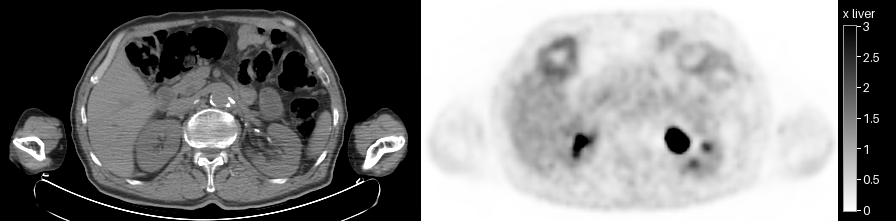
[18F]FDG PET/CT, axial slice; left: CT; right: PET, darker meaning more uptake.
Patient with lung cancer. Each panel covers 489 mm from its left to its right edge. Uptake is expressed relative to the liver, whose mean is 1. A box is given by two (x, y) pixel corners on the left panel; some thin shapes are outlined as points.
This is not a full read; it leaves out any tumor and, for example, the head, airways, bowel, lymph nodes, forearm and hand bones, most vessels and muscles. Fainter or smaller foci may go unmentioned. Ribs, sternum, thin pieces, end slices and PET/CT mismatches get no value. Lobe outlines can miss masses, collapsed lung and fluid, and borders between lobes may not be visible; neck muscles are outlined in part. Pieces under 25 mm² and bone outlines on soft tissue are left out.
The slice passes through the abdomen.
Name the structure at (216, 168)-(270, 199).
Left deep back muscles, mean uptake 0.5 times the liver's.
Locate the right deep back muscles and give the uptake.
At (148, 169)-(204, 197); mean uptake 0.4 times the liver's.
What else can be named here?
Left kidney: (248, 124)-(300, 175); mean uptake 1.2 times the liver's
Right ribs: (91, 77)-(95, 82) and (81, 104)-(85, 123) and (90, 153)-(100, 165) and (127, 180)-(140, 183)
Right humerus: (14, 136)-(44, 160); mean uptake 0.2 times the liver's
Left ribs: (322, 72)-(329, 83) and (334, 110)-(337, 124) and (316, 152)-(325, 164) and (271, 179)-(285, 183)
Right psoas: (183, 145)-(187, 151)
Left humerus: (364, 136)-(404, 167); mean uptake 0.2 times the liver's
Liver: (87, 50)-(159, 177); mean uptake on this slice 1.1 times the whole liver's mean
Aorta: (210, 83)-(231, 105); mean uptake 0.8 times the liver's
Spleen: (309, 111)-(331, 155)
Pancreas: (174, 70)-(205, 93); mean uptake 0.8 times the liver's
Inferior vena cava: (171, 97)-(193, 112); mean uptake 0.9 times the liver's
Right kidney: (136, 121)-(180, 170); mean uptake 1.4 times the liver's
Vertebrae (parts of two levels): (188, 109)-(232, 128) and (194, 153)-(199, 160) and outline (219, 157) (222, 163) (214, 167) (212, 172) (213, 190) (208, 190) (207, 169) (198, 162) (200, 158) (205, 158) (211, 162)
Increased uptake in or close to the left kidney lies at (244, 127)-(268, 153) and (282, 144)-(289, 150); highest among them: peak above 3 times the liver's mean, the top of the scale. On PET there is increased uptake at (151, 133)-(171, 157), in or next to the right kidney (peak above 3 times the liver's mean, the top of the scale).